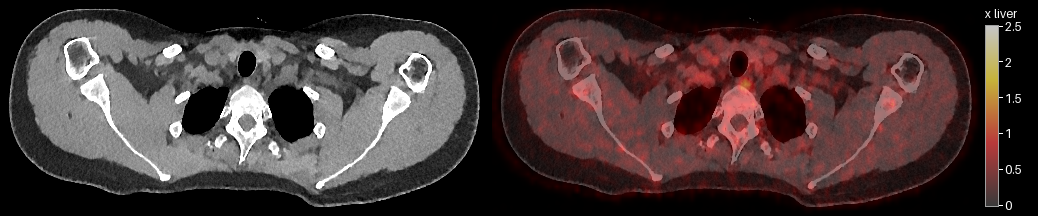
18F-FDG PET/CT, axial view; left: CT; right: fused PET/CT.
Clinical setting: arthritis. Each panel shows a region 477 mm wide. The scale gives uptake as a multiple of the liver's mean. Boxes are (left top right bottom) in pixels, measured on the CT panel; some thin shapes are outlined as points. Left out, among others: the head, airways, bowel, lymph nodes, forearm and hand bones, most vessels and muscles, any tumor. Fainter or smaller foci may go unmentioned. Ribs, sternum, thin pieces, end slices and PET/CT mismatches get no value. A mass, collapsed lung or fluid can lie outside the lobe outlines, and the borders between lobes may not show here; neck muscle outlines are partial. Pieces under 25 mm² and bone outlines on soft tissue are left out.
Level of the thoracic inlet.
[{"structure": "left upper lobe", "location": "(268 87 317 144)", "uptake": "mean uptake 0.2 times the liver's"}, {"structure": "right upper lobe", "location": "(179 87 231 135)", "uptake": "mean uptake 0.2 times the liver's"}, {"structure": "left thyroid lobe", "location": "(247 46 270 61)"}, {"structure": "right thyroid lobe", "location": "(228 46 246 60)"}, {"structure": "left deep back muscles", "location": "(247 140 274 169)", "uptake": "mean uptake 0.3 times the liver's"}, {"structure": "right deep back muscles", "location": "(211 137 237 164)", "uptake": "mean uptake 0.3 times the liver's"}, {"structure": "left clavicle", "location": "(313 42 332 57)"}, {"structure": "right clavicle", "location": "(164 42 183 57)"}, {"structure": "left humerus", "location": "(401 53 432 91)", "uptake": "mean uptake 0.2 times the liver's"}, {"structure": "right humerus", "location": "(64 38 97 77)", "uptake": "mean uptake 0.2 times the liver's"}, {"structure": "left scapula", "location": "outline 394,89 409,96 404,111 384,128 375,146 358,163 319,187 319,182 338,175 367,152 381,131 384,107", "uptake": "mean uptake 0.5 times the liver's"}, {"structure": "right scapula", "location": "outline 98,73 108,90 109,115 115,131 132,150 165,175 168,178 165,181 159,180 156,171 133,154 112,131 101,108 90,103 81,91 83,82", "uptake": "mean uptake 0.5 times the liver's"}, {"structure": "vertebrae (parts of three levels)", "location": "(230 89 263 106) and (232 105 261 123) and (227 125 266 157) and (215 135 227 147) and (267 141 277 155)", "uptake": "mean uptake 0.7 times the liver's"}, {"structure": "right ribs", "location": "(175 91 190 102) and (220 106 230 116) and (171 122 182 136)"}, {"structure": "left ribs", "location": "(303 86 317 99) and (263 104 271 117) and (314 123 323 138)"}]